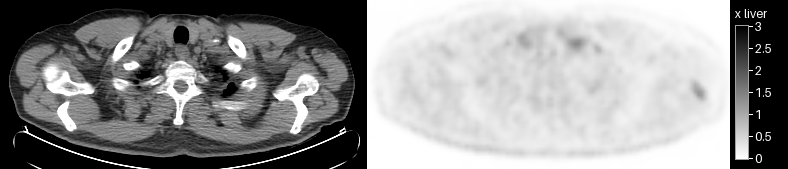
[18F]FDG PET/CT, transverse slice; CT on the left, PET in inverted gray scale on the right.
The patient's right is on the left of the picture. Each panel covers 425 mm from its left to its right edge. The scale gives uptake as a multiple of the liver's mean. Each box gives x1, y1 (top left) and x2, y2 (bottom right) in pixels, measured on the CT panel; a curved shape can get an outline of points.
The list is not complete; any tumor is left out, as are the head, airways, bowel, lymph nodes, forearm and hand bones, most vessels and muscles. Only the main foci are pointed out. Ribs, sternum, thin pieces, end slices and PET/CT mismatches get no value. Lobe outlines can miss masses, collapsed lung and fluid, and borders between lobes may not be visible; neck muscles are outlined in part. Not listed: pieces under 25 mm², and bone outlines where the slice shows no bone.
Level of the thoracic inlet.
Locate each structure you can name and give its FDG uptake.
| Structure | Location | Uptake |
|---|---|---|
| left upper lobe | x1=223 y1=83 x2=235 y2=95 | - |
| right upper lobe | x1=139 y1=73 x2=147 y2=78 | - |
| left thyroid lobe | x1=187 y1=24 x2=198 y2=43 | - |
| right thyroid lobe | x1=164 y1=23 x2=175 y2=46 | - |
| left deep back muscles | x1=185 y1=97 x2=210 y2=124 | mean uptake 0.5 times the liver's |
| right deep back muscles | x1=149 y1=95 x2=174 y2=118 | mean uptake 0.4 times the liver's |
| left clavicle | x1=229 y1=37 x2=247 y2=60 | - |
| right clavicle | x1=112 y1=38 x2=130 y2=62 | - |
| left humerus | x1=306 y1=72 x2=317 y2=81 | - |
| right humerus | x1=42 y1=62 x2=67 y2=82 | - |
| left scapula | outline 303,74 318,85 315,92 302,99 307,116 302,127 293,132 291,129 297,116 295,104 287,99 279,99 273,93 280,87 293,85 | mean uptake 0.4 times the liver's |
| right scapula | x1=47 y1=74 x2=93 y2=97 and x1=57 y1=100 x2=75 y2=129 | mean uptake 0.5 times the liver's |
| vertebrae (parts of two levels) | x1=166 y1=61 x2=194 y2=78 and outline 190,76 202,92 184,102 180,112 182,122 175,124 175,100 166,92 153,92 153,88 168,78 176,78 172,87 178,94 182,94 189,86 180,78 | - |
| right ribs | x1=124 y1=62 x2=138 y2=70 and x1=143 y1=76 x2=164 y2=85 and x1=115 y1=79 x2=131 y2=90 | - |
| left ribs | x1=225 y1=64 x2=239 y2=72 and x1=196 y1=73 x2=205 y2=81 and x1=241 y1=79 x2=254 y2=90 and x1=223 y1=103 x2=242 y2=108 | - |